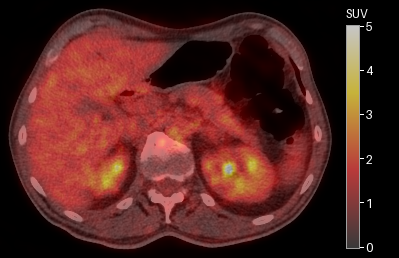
[18F]FDG PET/CT, axial slice; fused image.
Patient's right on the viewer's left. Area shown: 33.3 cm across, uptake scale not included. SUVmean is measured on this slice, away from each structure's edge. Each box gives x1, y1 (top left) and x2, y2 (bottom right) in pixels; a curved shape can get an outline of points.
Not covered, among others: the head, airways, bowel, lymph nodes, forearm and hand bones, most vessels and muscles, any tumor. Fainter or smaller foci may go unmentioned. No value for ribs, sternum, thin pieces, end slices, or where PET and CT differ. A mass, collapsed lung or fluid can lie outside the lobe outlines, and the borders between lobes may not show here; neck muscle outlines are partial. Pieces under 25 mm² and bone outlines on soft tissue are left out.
Abdomen.
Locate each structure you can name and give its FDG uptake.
[{"structure": "gallbladder", "location": "x1=98 y1=100 x2=110 y2=111"}, {"structure": "left kidney", "location": "x1=202 y1=147 x2=272 y2=202", "uptake": "mean SUV 2.3, above the liver"}, {"structure": "right kidney", "location": "x1=90 y1=154 x2=129 y2=196", "uptake": "mean SUV 2.7, above the liver"}, {"structure": "liver", "location": "x1=28 y1=30 x2=180 y2=210", "uptake": "mean SUV 1.8"}, {"structure": "pancreas", "location": "outline 182,86 203,86 212,90 230,110 230,116 237,120 243,134 219,129 195,103 171,93 and x1=138 y1=92 x2=160 y2=111", "uptake": "mean SUV 1.6, similar to the liver"}, {"structure": "spleen", "location": "x1=284 y1=160 x2=301 y2=183"}, {"structure": "stomach with its contents", "location": "x1=150 y1=41 x2=234 y2=89", "uptake": "mean SUV 0.1, well below the liver"}, {"structure": "aorta", "location": "x1=165 y1=117 x2=190 y2=139", "uptake": "mean SUV 2.0, similar to the liver"}, {"structure": "IVC", "location": "x1=119 y1=117 x2=149 y2=139", "uptake": "mean SUV 1.6, similar to the liver"}, {"structure": "left paraspinal muscles", "location": "x1=175 y1=203 x2=243 y2=234", "uptake": "mean SUV 0.7"}, {"structure": "right paraspinal muscles", "location": "x1=93 y1=204 x2=160 y2=233", "uptake": "mean SUV 0.7"}, {"structure": "vertebrae (parts of two levels)", "location": "x1=141 y1=132 x2=189 y2=162 and x1=148 y1=189 x2=154 y2=196 and outline 179,192 183,195 183,199 172,206 167,217 169,222 167,222 164,206 160,202 153,202 151,197 157,194 169,198", "uptake": "mean SUV 1.5"}, {"structure": "right ribs", "location": "x1=47 y1=50 x2=57 y2=62 and x1=30 y1=87 x2=35 y2=100 and x1=19 y1=126 x2=24 y2=143 and x1=30 y1=177 x2=44 y2=194 and x1=116 y1=198 x2=132 y2=208 and x1=64 y1=211 x2=81 y2=220"}, {"structure": "left ribs", "location": "x1=305 y1=90 x2=311 y2=102 and x1=315 y1=126 x2=320 y2=140 and x1=301 y1=174 x2=312 y2=193 and x1=201 y1=194 x2=214 y2=205 and x1=253 y1=215 x2=272 y2=223"}]
On PET there is increased uptake at x1=224 y1=164 x2=232 y2=174, in or next to the left kidney (peak above the display maximum of SUV 5).